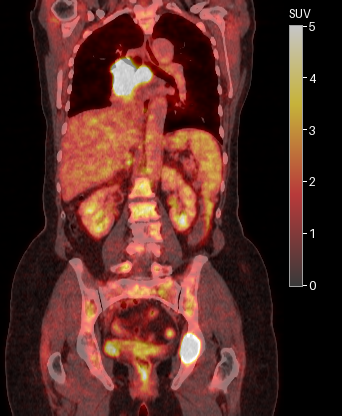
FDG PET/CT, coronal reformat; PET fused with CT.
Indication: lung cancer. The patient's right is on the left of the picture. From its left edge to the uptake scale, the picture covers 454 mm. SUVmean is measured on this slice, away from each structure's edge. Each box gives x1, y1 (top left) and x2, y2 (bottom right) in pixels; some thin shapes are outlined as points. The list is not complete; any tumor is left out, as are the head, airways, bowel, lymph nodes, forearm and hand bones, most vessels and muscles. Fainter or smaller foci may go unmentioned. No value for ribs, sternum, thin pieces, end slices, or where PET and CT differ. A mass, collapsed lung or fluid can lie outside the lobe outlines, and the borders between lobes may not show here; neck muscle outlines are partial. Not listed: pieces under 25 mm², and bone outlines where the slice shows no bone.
The plane lies in the middle of the trunk.
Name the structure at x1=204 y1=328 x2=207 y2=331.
Left gluteus minimus.
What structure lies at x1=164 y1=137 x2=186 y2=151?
Stomach, SUVmean about 2.2.
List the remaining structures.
Aorta: x1=145 y1=97 x2=166 y2=179 and x1=152 y1=39 x2=172 y2=63; SUVmean about 1.8
Right scapula: x1=61 y1=15 x2=78 y2=38 and x1=56 y1=69 x2=61 y2=106 and x1=87 y1=11 x2=92 y2=20; SUVmean about 1.5
Right lower lobe: x1=68 y1=92 x2=87 y2=115
Right upper lobe: x1=71 y1=15 x2=142 y2=96; SUVmean about 0.5
Portal and splenic vein: x1=186 y1=159 x2=193 y2=168
Left ilium, acetabulum and ischium: outline 196,255 205,255 207,257 198,275 195,294 196,323 203,337 204,348 195,360 193,368 180,382 179,387 172,389 173,377 178,374 178,369 180,368 181,352 184,349 189,325 184,315 178,312 181,283 190,273; SUVmean about 2.0 outside the focus
Right middle lobe: x1=82 y1=88 x2=110 y2=108; SUVmean about 0.4
Left kidney: x1=161 y1=167 x2=195 y2=229; SUVmean about 2.7
Vertebrae (parts of 8 levels): x1=129 y1=0 x2=135 y2=1 and x1=153 y1=0 x2=160 y2=1 and x1=133 y1=2 x2=161 y2=20 and x1=139 y1=19 x2=153 y2=33 and x1=129 y1=178 x2=153 y2=196 and x1=128 y1=201 x2=158 y2=220 and x1=131 y1=221 x2=161 y2=241 and x1=126 y1=242 x2=143 y2=252 and x1=145 y1=244 x2=158 y2=256 and x1=111 y1=260 x2=130 y2=273 and x1=151 y1=262 x2=171 y2=274; SUVmean about 2.5
Spleen: x1=175 y1=129 x2=221 y2=196; SUVmean about 2.7
Right humerus: x1=51 y1=0 x2=76 y2=21; SUVmean about 0.5
Right iliacus: x1=84 y1=270 x2=94 y2=284
Right kidney: x1=79 y1=186 x2=117 y2=237; SUVmean about 2.7
Right clavicle: x1=96 y1=9 x2=103 y2=18
Left gluteus medius: x1=198 y1=264 x2=236 y2=346; SUVmean about 0.7
Left clavicle: x1=191 y1=2 x2=204 y2=12
Left gluteus maximus: x1=233 y1=322 x2=240 y2=338
Inferior vena cava: x1=133 y1=129 x2=137 y2=134
Right gluteus maximus: x1=42 y1=317 x2=52 y2=340; SUVmean about 1.3
Right femur: x1=47 y1=352 x2=64 y2=383; SUVmean about 0.4
Right ribs: outline 125,7 128,7 130,9 129,12 122,12 121,14 118,14 111,20 103,23 108,17 110,17 120,9 124,9 and x1=82 y1=32 x2=91 y2=36 and x1=73 y1=45 x2=78 y2=51 and x1=68 y1=58 x2=72 y2=65 and x1=68 y1=71 x2=72 y2=78 and x1=68 y1=86 x2=70 y2=93 and x1=65 y1=101 x2=69 y2=111 and x1=62 y1=124 x2=66 y2=134 and x1=57 y1=152 x2=60 y2=160 and x1=56 y1=182 x2=59 y2=190 and x1=61 y1=210 x2=64 y2=216
Left iliacus: x1=184 y1=268 x2=188 y2=274
Left femur: x1=209 y1=349 x2=238 y2=391; SUVmean about 0.6
Left scapula: outline 210,6 221,6 225,11 223,35 232,90 230,96 228,95 230,82 222,34 213,21 202,20 199,16 203,7; SUVmean about 1.2
Right psoas: x1=103 y1=208 x2=127 y2=263; SUVmean about 0.8
Right adrenal gland: x1=118 y1=154 x2=130 y2=171
Sacrum: x1=98 y1=277 x2=179 y2=310; SUVmean about 2.0
Pancreas: x1=182 y1=159 x2=191 y2=175
Left lower lobe: x1=164 y1=79 x2=221 y2=143; SUVmean about 0.5
Pulmonary artery: outline 169,64 176,64 179,67 184,81 183,93 180,91 178,73 168,70 167,67 and x1=117 y1=69 x2=128 y2=85
Left psoas: x1=158 y1=202 x2=180 y2=261; SUVmean about 0.8
Left upper lobe: x1=152 y1=13 x2=217 y2=95; SUVmean about 0.5
Left ribs: x1=167 y1=4 x2=179 y2=12 and x1=155 y1=15 x2=158 y2=20 and x1=196 y1=22 x2=204 y2=31 and x1=211 y1=37 x2=214 y2=44 and x1=213 y1=51 x2=217 y2=59 and x1=215 y1=66 x2=219 y2=76 and x1=217 y1=86 x2=219 y2=93 and x1=218 y1=105 x2=221 y2=115 and x1=219 y1=127 x2=223 y2=138 and x1=223 y1=152 x2=226 y2=162 and x1=220 y1=182 x2=223 y2=190 and x1=216 y1=208 x2=219 y2=216
Liver: x1=59 y1=109 x2=137 y2=201; SUVmean about 2.2
Right gluteus medius: x1=49 y1=266 x2=78 y2=348; SUVmean about 0.9
Right ilium, acetabulum and ischium: outline 70,259 80,260 81,276 85,286 88,289 97,290 100,310 93,322 92,331 99,350 100,363 113,384 111,389 107,389 103,382 92,374 88,365 78,353 77,339 82,325 82,294 77,275 68,261; SUVmean about 1.7
On PET there is increased uptake at x1=178 y1=214 x2=184 y2=224, in or next to the left kidney (peak over SUV 5, where the scale ends). On PET there is increased uptake at x1=87 y1=210 x2=91 y2=211 and x1=96 y1=227 x2=99 y2=229, in or next to the right kidney (highest among them: peak SUV 4.4 in this picture).
Increased uptake in the chest, right of the midline, next to the right upper lobe covers x1=110 y1=58 x2=152 y2=100 (peak over SUV 5, where the scale ends). There is a focus of increased uptake in the left hip bone (peak over SUV 5, where the scale ends), at x1=180 y1=334 x2=199 y2=363.
There is increased uptake outside the named organs at x1=140 y1=367 x2=146 y2=379 (peak over SUV 5, where the scale ends). Uptake is also increased at x1=106 y1=343 x2=116 y2=353 (peak SUV 4.9 in this picture).